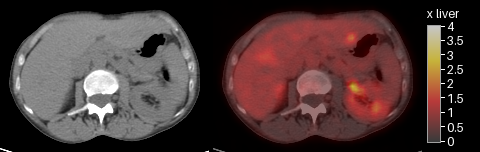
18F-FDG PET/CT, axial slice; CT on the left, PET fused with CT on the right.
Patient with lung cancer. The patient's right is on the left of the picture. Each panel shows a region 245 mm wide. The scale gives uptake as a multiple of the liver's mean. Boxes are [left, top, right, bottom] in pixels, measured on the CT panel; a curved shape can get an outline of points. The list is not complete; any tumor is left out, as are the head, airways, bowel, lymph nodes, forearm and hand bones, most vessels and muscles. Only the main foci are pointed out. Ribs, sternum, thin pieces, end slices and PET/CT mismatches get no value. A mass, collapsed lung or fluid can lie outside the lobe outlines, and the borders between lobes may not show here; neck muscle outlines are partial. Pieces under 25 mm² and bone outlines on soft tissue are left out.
Abdominal level.
[{"structure": "left kidney", "location": "[132, 81, 168, 117]"}, {"structure": "liver", "location": "[22, 17, 162, 118]", "uptake": "here 1.0 times the whole liver's mean"}, {"structure": "pancreas", "location": "outline 114,49 125,53 128,63 141,69 148,74 148,76 140,77 133,75 129,71 126,60 and [94, 42, 110, 48]"}, {"structure": "spleen", "location": "[165, 45, 186, 104]"}, {"structure": "stomach with its contents", "location": "[129, 32, 163, 70]", "uptake": "about 0.6 x liver"}, {"structure": "aorta", "location": "[92, 53, 107, 67]"}, {"structure": "IVC", "location": "[73, 55, 90, 75]", "uptake": "about 0.8 x liver"}, {"structure": "left paraspinal muscles", "location": "[105, 112, 149, 137]", "uptake": "about 0.3 x liver"}, {"structure": "right paraspinal muscles", "location": "[50, 116, 97, 140]", "uptake": "about 0.3 x liver"}, {"structure": "left psoas muscle", "location": "[120, 79, 127, 101]"}, {"structure": "right psoas muscle", "location": "[75, 83, 82, 104]"}, {"structure": "vertebra", "location": "[84, 71, 117, 95] and outline 88,104 101,109 109,105 112,111 106,112 101,122 98,114 95,112 89,113 87,108 69,114"}, {"structure": "right ribs", "location": "[19, 58, 22, 63] and [16, 77, 19, 88] and [25, 106, 31, 113]"}, {"structure": "left ribs", "location": "[189, 63, 193, 69] and [190, 80, 193, 88]"}]
On PET there is increased uptake at [137, 82, 145, 91], in or next to the left kidney (up to 2.9 x liver).